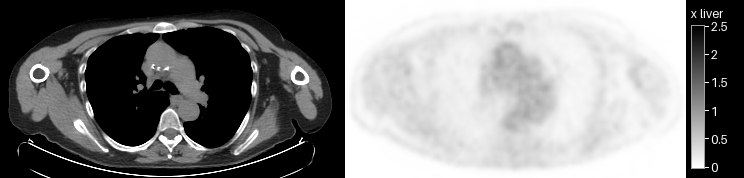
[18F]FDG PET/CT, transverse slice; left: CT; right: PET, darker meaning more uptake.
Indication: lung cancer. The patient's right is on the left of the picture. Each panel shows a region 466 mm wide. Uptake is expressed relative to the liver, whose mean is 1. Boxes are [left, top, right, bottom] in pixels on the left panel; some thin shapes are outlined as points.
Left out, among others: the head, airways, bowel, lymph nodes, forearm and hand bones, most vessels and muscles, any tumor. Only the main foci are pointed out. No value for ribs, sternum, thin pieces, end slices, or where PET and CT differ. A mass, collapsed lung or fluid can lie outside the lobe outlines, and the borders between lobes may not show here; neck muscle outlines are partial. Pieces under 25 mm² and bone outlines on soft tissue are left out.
The slice passes through the chest.
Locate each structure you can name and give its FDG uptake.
Structures:
- Left lower lobe: [184, 96, 250, 147]; mean uptake 0.2 times the liver's
- Right lower lobe: outline 161,93 166,95 169,103 159,115 158,123 150,138 138,145 130,146 111,137 129,128 144,110 157,101; mean uptake 0.2 times the liver's
- Left upper lobe: [163, 27, 252, 97]; mean uptake 0.1 times the liver's
- Right upper lobe: [85, 33, 160, 136]; mean uptake 0.2 times the liver's
- Aorta: [147, 44, 175, 67] and [178, 99, 199, 120]; mean uptake 0.7 times the liver's
- Pulmonary artery: [174, 61, 206, 101]; mean uptake 0.7 times the liver's
- Left deep back muscles: [174, 144, 194, 157]; mean uptake 0.4 times the liver's
- Right deep back muscles: [147, 143, 166, 155]; mean uptake 0.4 times the liver's
- Left humerus: [291, 66, 308, 84]; mean uptake 0.3 times the liver's
- Right humerus: [30, 64, 48, 81]; mean uptake 0.3 times the liver's
- Left scapula: [235, 129, 257, 153]
- Right scapula: outline 77,119 81,120 86,129 97,142 107,150 106,151 103,150 91,137 80,131 75,126 74,122
- Sternum: [153, 23, 176, 32]
- Vertebrae (parts of two levels): [159, 109, 180, 130] and [175, 136, 180, 139] and [159, 138, 181, 151]; mean uptake 0.7 times the liver's
- Right ribs: [121, 30, 129, 34] and [86, 48, 95, 56] and [80, 64, 85, 73] and [81, 81, 85, 91] and [86, 102, 93, 117] and outline 158,131 159,133 155,139 146,147 132,151 118,149 105,138 105,136 107,136 126,147 135,147 151,140
- Left ribs: [226, 30, 234, 34] and [242, 44, 249, 51] and [251, 62, 256, 72] and [251, 82, 255, 96] and [230, 113, 248, 143] and [181, 130, 206, 150]